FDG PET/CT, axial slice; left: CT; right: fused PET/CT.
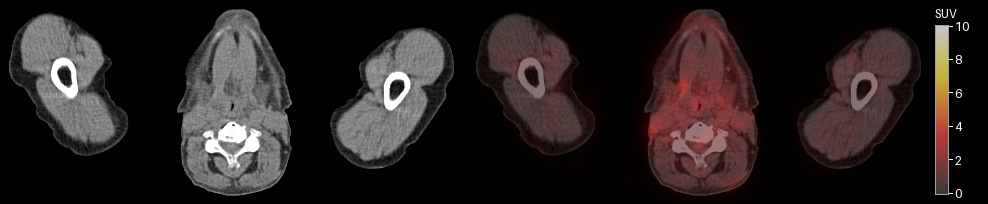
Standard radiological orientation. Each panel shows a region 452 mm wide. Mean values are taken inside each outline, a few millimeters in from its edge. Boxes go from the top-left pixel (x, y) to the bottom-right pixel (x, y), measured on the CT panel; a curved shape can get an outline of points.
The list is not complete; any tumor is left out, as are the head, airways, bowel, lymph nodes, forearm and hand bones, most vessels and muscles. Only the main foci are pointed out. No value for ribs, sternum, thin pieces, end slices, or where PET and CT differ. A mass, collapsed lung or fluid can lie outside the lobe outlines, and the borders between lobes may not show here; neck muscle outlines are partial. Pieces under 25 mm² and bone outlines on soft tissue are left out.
The slice passes through the middle of the neck.
Outlined structures:
- Left humerus: (384, 71) to (409, 110); SUVmean about 0.4
- Right humerus: (51, 57) to (77, 98); SUVmean about 0.4
- Cervical vertebra: (219, 122) to (245, 141) and outline (253, 129) (261, 133) (255, 136) (258, 148) (237, 155) (238, 166) (230, 166) (221, 152) (210, 152) (206, 149) (206, 142) (213, 139) (226, 153) (233, 155) (243, 148) and (203, 132) to (213, 137); SUVmean about 1.1